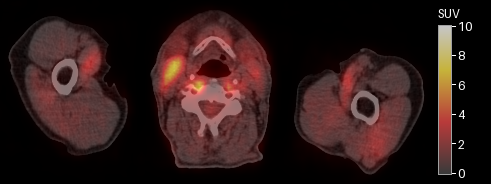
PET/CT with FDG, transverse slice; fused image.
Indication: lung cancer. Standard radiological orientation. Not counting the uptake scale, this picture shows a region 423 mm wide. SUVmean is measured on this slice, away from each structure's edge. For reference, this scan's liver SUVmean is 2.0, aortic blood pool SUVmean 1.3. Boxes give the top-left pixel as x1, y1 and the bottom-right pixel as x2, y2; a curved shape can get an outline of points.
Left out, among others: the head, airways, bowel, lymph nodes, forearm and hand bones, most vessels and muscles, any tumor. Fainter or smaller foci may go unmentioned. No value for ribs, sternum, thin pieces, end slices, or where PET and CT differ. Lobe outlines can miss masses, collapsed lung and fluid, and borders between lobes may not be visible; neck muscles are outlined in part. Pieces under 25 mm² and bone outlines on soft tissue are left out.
The slice passes through the middle of the neck.
Left humerus x1=351 y1=90 x2=378 y2=124: SUVmean about 0.5. Right humerus x1=52 y1=58 x2=77 y2=94: SUVmean about 0.7. The cervical vertebra is at x1=182 y1=85 x2=242 y2=136.
Focal uptake in the middle of the neck, right of the midline, in front of the spine, at x1=161 y1=53 x2=185 y2=90: peak SUV 7.3 in this picture. Focal uptake in the middle of the neck, right of the midline, next to the spine, at x1=183 y1=74 x2=206 y2=94: peak SUV 7.1 in this picture. There is a focus of increased uptake in the middle of the neck, left of the midline, next to the spine (peak SUV 4.8 in this picture), at x1=224 y1=77 x2=244 y2=90. Focal uptake in the right arm or shoulder, at x1=83 y1=56 x2=95 y2=71: peak SUV 3.6 in this picture. A focus of increased uptake lies in the left arm or shoulder, at x1=344 y1=73 x2=351 y2=90; peak SUV 3.6 in this picture. A focus of increased uptake lies in the middle of the neck, far left of the midline, at x1=251 y1=67 x2=259 y2=79; peak SUV 3.4 in this picture. At the edge of a vertebra, degenerative change or muscle can take up FDG; infection, inflammation or a tumor can look the same.